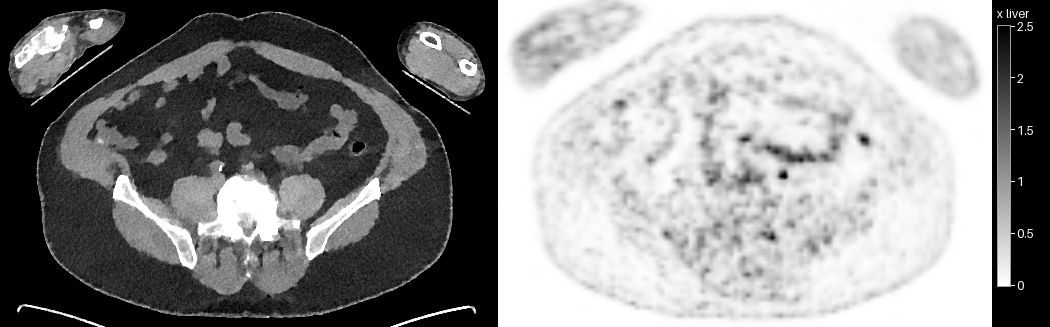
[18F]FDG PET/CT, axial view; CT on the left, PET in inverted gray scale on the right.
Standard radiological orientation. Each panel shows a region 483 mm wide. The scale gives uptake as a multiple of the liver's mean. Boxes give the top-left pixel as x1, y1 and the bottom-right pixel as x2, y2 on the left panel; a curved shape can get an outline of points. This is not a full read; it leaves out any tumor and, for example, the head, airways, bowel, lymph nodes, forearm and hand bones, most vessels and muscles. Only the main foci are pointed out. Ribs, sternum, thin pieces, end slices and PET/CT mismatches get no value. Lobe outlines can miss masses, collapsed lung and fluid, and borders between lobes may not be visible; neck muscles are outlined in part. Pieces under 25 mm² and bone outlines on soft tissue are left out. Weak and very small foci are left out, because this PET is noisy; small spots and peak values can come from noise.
The slice passes through the pelvis.
Outlined structures:
Left common iliac artery: x1=245 y1=162 x2=254 y2=167
Right common iliac artery: x1=210 y1=160 x2=223 y2=173
Left common iliac vein: x1=243 y1=165 x2=265 y2=179
Right common iliac vein: x1=210 y1=174 x2=223 y2=187
Left paraspinal muscles: x1=258 y1=245 x2=303 y2=290; about 0.4 x liver
Right paraspinal muscles: x1=200 y1=243 x2=243 y2=290; about 0.4 x liver
Left gluteus medius: x1=329 y1=205 x2=379 y2=249; about 0.4 x liver
Right gluteus medius: x1=112 y1=202 x2=175 y2=264; about 0.3 x liver
Left psoas muscle: x1=278 y1=177 x2=322 y2=215; about 0.3 x liver
Left iliopsoas muscle: x1=321 y1=213 x2=328 y2=218
Right iliopsoas muscle: x1=141 y1=177 x2=215 y2=224; about 0.3 x liver
Left iliac bone: outline 376,176 381,184 381,195 343,221 330,233 321,254 307,260 308,231 352,204; about 0.7 x liver
Right iliac bone: outline 119,173 127,176 135,194 151,212 189,233 197,255 193,269 182,264 175,244 154,221 145,217 137,207 113,198 112,188; about 0.6 x liver
Vertebrae (parts of two levels): outline 234,178 255,179 266,185 276,196 276,214 280,218 298,221 296,229 280,227 275,234 272,230 262,230 257,234 250,244 249,269 245,266 247,244 240,235 199,234 201,225 218,217 219,195 227,182 and x1=262 y1=233 x2=267 y2=238; about 0.7 x liver